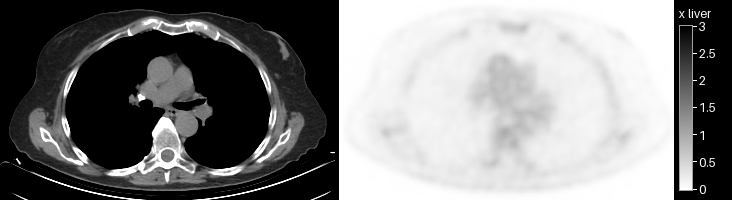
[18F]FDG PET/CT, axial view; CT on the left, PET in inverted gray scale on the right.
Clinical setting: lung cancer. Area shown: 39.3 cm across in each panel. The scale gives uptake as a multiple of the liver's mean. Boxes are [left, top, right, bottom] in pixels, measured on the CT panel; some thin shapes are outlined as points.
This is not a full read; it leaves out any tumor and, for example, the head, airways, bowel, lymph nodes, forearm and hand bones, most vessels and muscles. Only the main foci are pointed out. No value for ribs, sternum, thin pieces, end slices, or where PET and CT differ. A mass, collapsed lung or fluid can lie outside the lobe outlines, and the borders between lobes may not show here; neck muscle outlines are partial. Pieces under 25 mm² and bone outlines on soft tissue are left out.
Chest.
| Structure | Location | Uptake |
|---|---|---|
| left lower lobe | [186, 105, 269, 167] | mean uptake 0.2 times the liver's |
| right lower lobe | [69, 106, 163, 168] | mean uptake 0.2 times the liver's |
| left upper lobe | [174, 34, 268, 113] | mean uptake 0.2 times the liver's |
| right upper lobe | [66, 31, 174, 130] | mean uptake 0.2 times the liver's |
| aorta | [147, 56, 172, 81] and [175, 111, 197, 136] | mean uptake 0.7 times the liver's |
| pulmonary artery | [148, 67, 191, 102] and [198, 107, 210, 118] | mean uptake 0.7 times the liver's |
| left deep back muscles | [170, 169, 197, 181] | - |
| right deep back muscles | [139, 169, 163, 182] | - |
| left scapula | [257, 129, 290, 161] | - |
| right scapula | [41, 128, 83, 164] | - |
| sternum | [157, 22, 188, 35] | - |
| vertebrae (parts of two levels) | [141, 126, 194, 173] and [165, 171, 168, 180] | - |
| right ribs | [100, 29, 130, 47] and [64, 70, 76, 97] and [62, 118, 70, 137] and [74, 148, 87, 163] and outline 152,149 153,155 139,169 126,174 109,174 113,170 125,169 139,163 | - |
| left ribs | [216, 34, 240, 50] and [260, 71, 270, 93] and [269, 110, 275, 128] and [254, 139, 268, 158] and [181, 147, 187, 159] and [209, 167, 239, 174] | - |